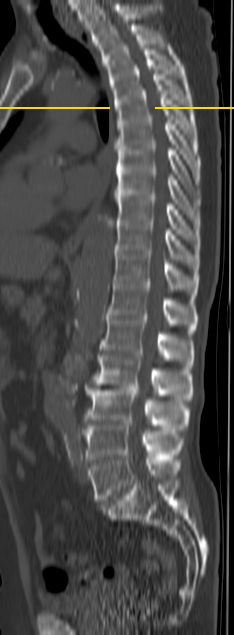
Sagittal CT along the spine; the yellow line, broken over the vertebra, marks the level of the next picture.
The slice is at T5.
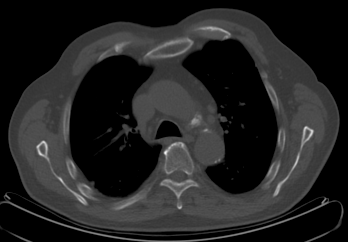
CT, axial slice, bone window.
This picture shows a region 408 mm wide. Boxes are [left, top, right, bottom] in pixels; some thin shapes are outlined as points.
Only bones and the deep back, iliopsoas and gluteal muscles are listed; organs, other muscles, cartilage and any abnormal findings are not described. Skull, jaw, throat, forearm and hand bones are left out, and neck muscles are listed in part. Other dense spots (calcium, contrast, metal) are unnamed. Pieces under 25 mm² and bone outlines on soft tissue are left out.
Part of T4 at [177, 200, 181, 208]. The T5 vertebra is at [164, 142, 193, 175] and [160, 179, 198, 197]. The left 2nd rib is at [222, 32, 230, 39]. The left 3rd rib is at [265, 83, 278, 109]. Left 4th rib: [278, 130, 284, 151]. The left 5th rib is at [265, 163, 279, 187]. The right 2nd rib is at [98, 49, 113, 60]. Right 3rd rib at [63, 104, 69, 141]. The right 4th rib is at [66, 160, 76, 178]. Right 5th rib at [79, 184, 95, 199]. Right 6th rib: [115, 192, 144, 209]. The sternum is at [148, 37, 190, 58]. Left scapula at outline 305,126 313,131 312,135 302,146 296,165 273,196 278,182 288,174 295,162 300,148 302,130. The right scapula is at outline 41,141 45,141 48,145 48,157 53,171 69,188 79,193 85,199 86,204 82,203 58,179 53,173 48,161 38,153 36,147. The left deep back muscles are at [184, 190, 213, 208]. The right deep back muscles are at [146, 189, 173, 208].